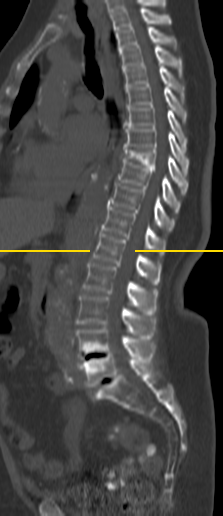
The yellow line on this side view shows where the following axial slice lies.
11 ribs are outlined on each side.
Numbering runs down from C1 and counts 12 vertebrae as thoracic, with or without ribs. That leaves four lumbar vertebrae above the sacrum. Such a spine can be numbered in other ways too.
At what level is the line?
The slice is at T12.
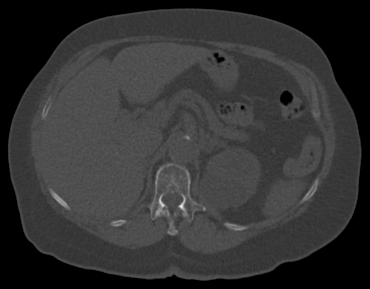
Transverse CT slice, bone window.
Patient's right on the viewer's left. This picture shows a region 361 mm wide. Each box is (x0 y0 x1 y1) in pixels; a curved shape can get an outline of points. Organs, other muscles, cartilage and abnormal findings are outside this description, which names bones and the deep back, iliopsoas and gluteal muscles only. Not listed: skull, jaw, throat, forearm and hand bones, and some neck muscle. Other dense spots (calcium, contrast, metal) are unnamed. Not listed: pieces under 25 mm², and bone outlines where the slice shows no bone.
Part of T11 at (168 223 176 234) and (159 210 169 216). T12 vertebra: (148 163 204 220). Left 10th rib: (302 178 318 200). The left 11th rib is at (225 223 247 229). Right 9th rib at (42 97 50 116). Right 10th rib at (50 189 69 208). Right 11th rib: (110 220 124 225). The left deep back muscles are at (180 215 235 250). The right deep back muscles are at (107 217 166 243).